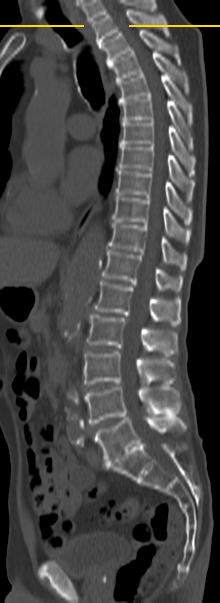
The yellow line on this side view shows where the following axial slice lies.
The line runs through the body of T2.
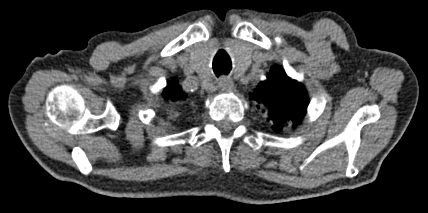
Axial CT, soft-tissue window.
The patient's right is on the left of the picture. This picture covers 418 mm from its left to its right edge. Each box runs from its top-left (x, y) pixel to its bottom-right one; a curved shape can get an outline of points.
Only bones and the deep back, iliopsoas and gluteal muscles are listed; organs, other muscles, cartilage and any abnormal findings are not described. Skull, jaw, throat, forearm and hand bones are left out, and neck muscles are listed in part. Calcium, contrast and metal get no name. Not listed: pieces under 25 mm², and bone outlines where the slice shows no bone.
Labeled structures:
- T2: (210, 93) to (243, 120) and outline (213, 133) (217, 133) (223, 138) (241, 133) (233, 139) (229, 147) (229, 169) (227, 171) (222, 164) (222, 150)
- Part of T3: (192, 126) to (217, 146) and (245, 136) to (260, 148) and (235, 126) to (244, 132)
- Left rib 1: (284, 61) to (303, 80)
- Left rib 2: (307, 100) to (325, 120)
- Left rib 3: (256, 132) to (302, 146)
- Right rib 1: (152, 78) to (165, 92)
- Right rib 2: (139, 110) to (154, 123)
- Right rib 3: (156, 128) to (199, 145)
- Left clavicle: (234, 22) to (270, 47)
- Right clavicle: (161, 23) to (208, 56)
- Right humerus: (47, 86) to (86, 130)
- Left scapula: outline (366, 106) (376, 106) (379, 116) (359, 132) (359, 144) (352, 161) (357, 171) (354, 175) (346, 175) (348, 153) (342, 144) (311, 158) (322, 145) (345, 129) (359, 109)
- Right scapula: (66, 104) to (118, 133) and (72, 147) to (91, 173)
- Left paraspinal muscles: (232, 143) to (258, 168)
- Right paraspinal muscles: (189, 143) to (218, 165)